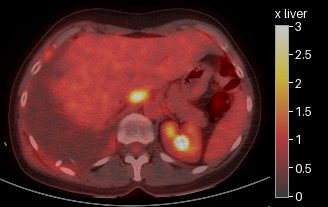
[18F]FDG PET/CT, transverse slice; PET fused with CT.
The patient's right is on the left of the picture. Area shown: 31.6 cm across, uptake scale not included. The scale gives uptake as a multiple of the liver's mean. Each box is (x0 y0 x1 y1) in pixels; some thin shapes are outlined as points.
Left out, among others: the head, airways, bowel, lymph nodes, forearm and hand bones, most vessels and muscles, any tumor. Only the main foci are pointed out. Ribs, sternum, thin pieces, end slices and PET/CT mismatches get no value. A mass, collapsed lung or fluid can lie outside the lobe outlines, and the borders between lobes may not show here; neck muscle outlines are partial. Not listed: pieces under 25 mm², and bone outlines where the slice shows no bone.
Abdomen.
Left adrenal: (165 110 173 117). Right adrenal at (115 101 124 113). Left kidney (161 121 200 161): about 1.4 x liver. Liver (50 31 215 128): mean uptake on this slice 1.0 times the whole liver's mean. The pancreas is at (169 91 206 126), about 0.7 x liver. The spleen is at (205 97 245 161), about 0.9 x liver. The stomach with its contents is at (181 63 210 99), about 0.7 x liver. Aorta (143 101 160 118): about 0.8 x liver. IVC at (122 89 137 100). Left paraspinal muscles, (142 159 187 184), about 0.3 x liver. The right paraspinal muscles are at (86 161 131 184), about 0.3 x liver. Vertebrae (parts of two levels) at (123 114 148 121) and (118 134 152 143) and (125 156 146 180). Right ribs at (31 61 40 74) and (21 92 26 106) and (30 136 36 149) and (94 158 107 165) and (62 168 73 175). Left ribs: (236 67 243 77) and (247 98 251 111) and (232 137 240 150) and (161 154 172 161) and (192 166 206 173).
On PET there is increased uptake at (174 136 188 150), in or next to the left kidney (peak above the display maximum of 3 x liver).
There is also increased uptake at (130 91 145 101) (peak above the display maximum of 3 x liver).